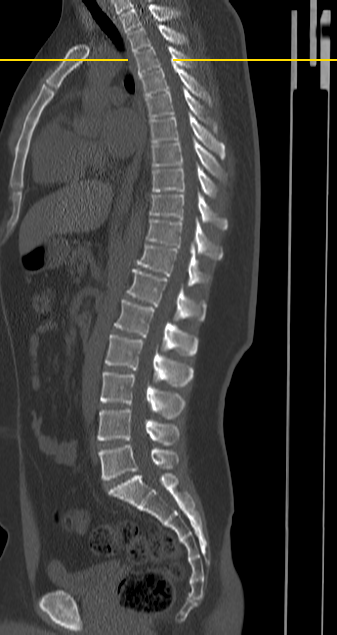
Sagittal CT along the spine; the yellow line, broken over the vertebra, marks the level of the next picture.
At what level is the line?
The line crosses the T3 vertebral body.
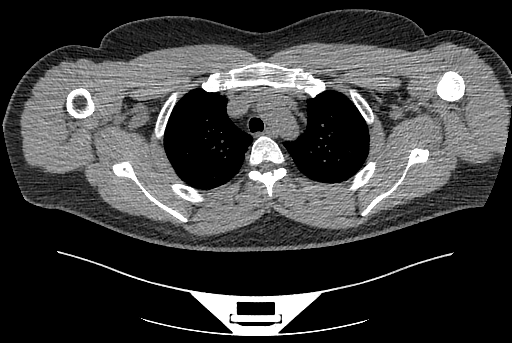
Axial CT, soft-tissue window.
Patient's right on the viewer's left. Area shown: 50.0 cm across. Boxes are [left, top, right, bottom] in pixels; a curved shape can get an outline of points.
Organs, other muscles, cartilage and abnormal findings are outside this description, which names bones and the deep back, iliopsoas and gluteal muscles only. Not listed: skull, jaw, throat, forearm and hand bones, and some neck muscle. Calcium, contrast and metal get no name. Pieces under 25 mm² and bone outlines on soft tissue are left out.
The T3 vertebra is at [251, 137, 282, 164] and [249, 171, 285, 193]. Part of T4 at [275, 168, 283, 173]. Left rib 1: [308, 75, 325, 96]. The left rib 2 is at [351, 92, 373, 122]. Left rib 3 at [351, 163, 373, 188]. Right rib 1: [201, 74, 217, 91]. Right rib 2: [155, 95, 174, 137]. Right rib 3 at [174, 185, 202, 201]. The sternum is at [230, 62, 296, 87]. The left humerus is at [436, 71, 464, 100]. Right humerus: [66, 88, 94, 118]. The left scapula is at outline 414,148 427,150 425,161 411,165 399,184 363,214 377,196 387,192 398,182. The right scapula is at outline 124,161 130,164 138,182 153,198 178,212 185,220 177,218 152,201 130,178 118,176 113,166. Left paraspinal muscles at [274, 180, 303, 207]. Right paraspinal muscles at [234, 182, 265, 210].